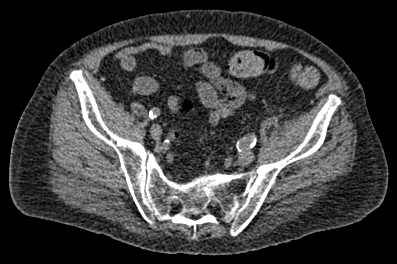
Transverse CT slice, soft-tissue window.
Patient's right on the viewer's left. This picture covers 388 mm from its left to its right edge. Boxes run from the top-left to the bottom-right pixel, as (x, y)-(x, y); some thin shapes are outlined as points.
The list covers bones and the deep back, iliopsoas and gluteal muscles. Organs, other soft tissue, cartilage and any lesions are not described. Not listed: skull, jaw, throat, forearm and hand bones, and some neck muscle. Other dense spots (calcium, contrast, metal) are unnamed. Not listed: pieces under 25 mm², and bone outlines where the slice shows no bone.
Pelvis.
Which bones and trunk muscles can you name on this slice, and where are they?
Anatomy:
Left ilium: outline (330, 94) (337, 96) (340, 104) (327, 122) (321, 144) (309, 155) (290, 162) (276, 173) (255, 215) (233, 235) (231, 227) (247, 201) (257, 168) (280, 159) (305, 138) (324, 110)
Right ilium: outline (79, 70) (106, 124) (125, 139) (143, 146) (149, 221) (137, 209) (113, 146) (97, 136) (85, 121) (79, 93) (70, 78) (73, 71)
Sacrum: (147, 157)-(253, 233)
Left deep back muscles: (202, 225)-(224, 238)
Right deep back muscles: (162, 222)-(189, 236)
Left gluteus maximus: outline (318, 187) (326, 188) (326, 192) (309, 209) (261, 235) (248, 235) (271, 208)
Right gluteus maximus: (50, 168)-(141, 230)
Left gluteus medius: outline (345, 126) (352, 130) (352, 152) (349, 166) (343, 172) (310, 182) (275, 201) (268, 201) (270, 191) (282, 177) (332, 153) (339, 145)
Right gluteus medius: (50, 97)-(123, 186)
Left gluteus minimus: outline (334, 111) (340, 111) (343, 125) (332, 149) (317, 161) (290, 167) (291, 163) (309, 156) (322, 144)
Right gluteus minimus: outline (70, 86) (75, 91) (81, 118) (109, 146) (110, 155) (74, 129) (68, 113) (67, 90)
Left iliopsoas: (261, 99)-(324, 161)
Right iliopsoas: (91, 82)-(144, 139)